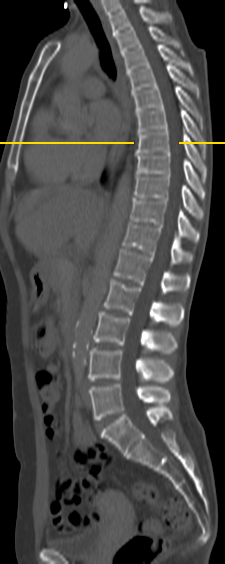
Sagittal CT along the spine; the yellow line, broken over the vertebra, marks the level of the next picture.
The slice is at T8.
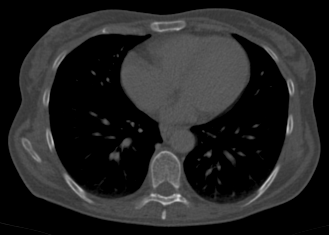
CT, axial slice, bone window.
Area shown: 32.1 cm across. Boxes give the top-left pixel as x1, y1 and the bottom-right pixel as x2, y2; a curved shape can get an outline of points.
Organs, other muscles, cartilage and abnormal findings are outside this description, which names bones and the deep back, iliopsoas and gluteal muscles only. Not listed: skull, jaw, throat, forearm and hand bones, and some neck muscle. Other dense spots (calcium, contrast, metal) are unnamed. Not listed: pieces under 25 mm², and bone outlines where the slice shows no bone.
On this slice:
- Part of T7: x1=162 y1=209 x2=165 y2=218
- T8 vertebra: x1=150 y1=151 x2=180 y2=188 and x1=135 y1=193 x2=192 y2=208
- Left 5th rib: x1=264 y1=48 x2=277 y2=62
- Left 6th rib: x1=287 y1=80 x2=294 y2=96
- Left 7th rib: x1=286 y1=116 x2=292 y2=135
- Left 8th rib: x1=244 y1=166 x2=278 y2=205
- Right 4th rib: x1=96 y1=28 x2=107 y2=33
- Right 5th rib: x1=53 y1=52 x2=64 y2=70
- Right 6th rib: x1=42 y1=89 x2=49 y2=105
- Right 7th rib: x1=47 y1=129 x2=54 y2=151
- Right 8th rib: x1=64 y1=174 x2=94 y2=202
- Sternum: x1=152 y1=20 x2=184 y2=31
- Right scapula: x1=22 y1=139 x2=39 y2=161
- Left deep back muscles: x1=169 y1=205 x2=205 y2=219
- Right deep back muscles: x1=129 y1=203 x2=160 y2=216